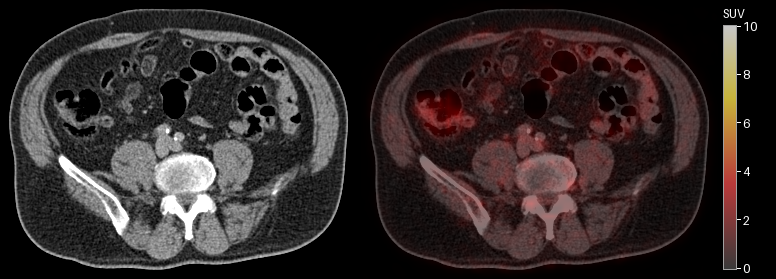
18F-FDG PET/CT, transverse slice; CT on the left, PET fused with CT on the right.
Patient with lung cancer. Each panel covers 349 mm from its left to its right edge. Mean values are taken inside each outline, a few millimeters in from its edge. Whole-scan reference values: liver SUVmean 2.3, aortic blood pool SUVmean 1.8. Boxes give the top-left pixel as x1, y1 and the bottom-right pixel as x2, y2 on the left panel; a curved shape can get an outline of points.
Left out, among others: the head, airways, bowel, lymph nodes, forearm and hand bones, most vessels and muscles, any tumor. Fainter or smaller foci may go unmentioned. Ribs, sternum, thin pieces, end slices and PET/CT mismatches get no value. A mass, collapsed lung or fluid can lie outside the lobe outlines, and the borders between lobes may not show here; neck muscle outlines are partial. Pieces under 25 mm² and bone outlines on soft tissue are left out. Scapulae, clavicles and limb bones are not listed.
Level of the iliac crests.
Structures:
Left iliac artery: x1=174 y1=132 x2=183 y2=142
Right iliac artery: x1=154 y1=124 x2=170 y2=137
Left iliac vein: x1=166 y1=138 x2=182 y2=151
Right iliac vein: x1=155 y1=138 x2=170 y2=157
Left paraspinal muscles: x1=197 y1=207 x2=260 y2=251; mean SUV 0.6
Right paraspinal muscles: x1=129 y1=215 x2=180 y2=256; mean SUV 0.7
Right gluteus medius: x1=61 y1=175 x2=106 y2=220; mean SUV 0.6
Left psoas muscle: x1=214 y1=141 x2=250 y2=185; mean SUV 1.0
Right psoas muscle: x1=112 y1=141 x2=154 y2=188; mean SUV 0.9
Left pelvic bone: x1=268 y1=175 x2=285 y2=194
Right pelvic bone: outline 60,155 117,198 128,217 122,233 115,228 103,201 64,171 58,162; mean SUV 1.0
Vertebrae (parts of two levels): x1=160 y1=155 x2=214 y2=189 and x1=198 y1=195 x2=216 y2=211 and x1=160 y1=197 x2=174 y2=214 and outline 198,200 206,204 206,209 197,213 191,220 193,236 187,239 186,223 182,217 169,211 169,204 176,201 182,213 188,214; mean SUV 1.2